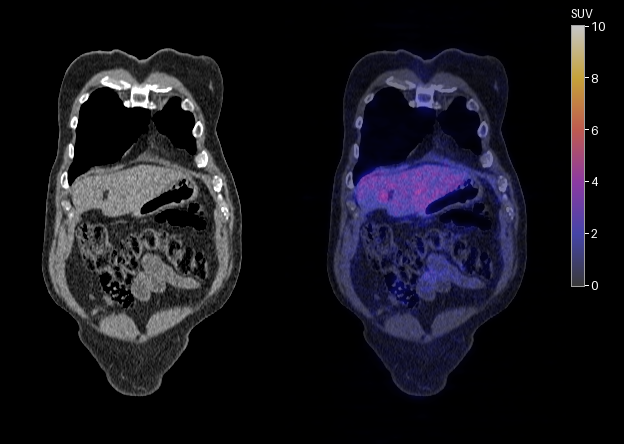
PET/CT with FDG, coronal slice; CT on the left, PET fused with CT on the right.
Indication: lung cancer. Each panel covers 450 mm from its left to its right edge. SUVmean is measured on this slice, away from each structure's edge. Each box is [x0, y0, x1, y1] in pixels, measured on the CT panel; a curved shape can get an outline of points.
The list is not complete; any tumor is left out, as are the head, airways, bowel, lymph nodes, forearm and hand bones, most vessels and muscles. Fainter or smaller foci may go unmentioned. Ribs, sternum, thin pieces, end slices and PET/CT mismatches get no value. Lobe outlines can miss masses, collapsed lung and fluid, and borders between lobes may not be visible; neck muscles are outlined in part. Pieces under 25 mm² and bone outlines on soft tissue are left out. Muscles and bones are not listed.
The plane lies in the front part of the trunk.
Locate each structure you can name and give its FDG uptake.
On this slice:
Liver: [71, 163, 185, 216]; SUVmean 2.6
Right middle lobe: [68, 120, 147, 179]; SUVmean 0.3
Left upper lobe: [153, 97, 194, 153]; SUVmean 0.2
Right upper lobe: [78, 88, 147, 121]; SUVmean 0.2
Stomach: [131, 176, 197, 216]; SUVmean 1.1